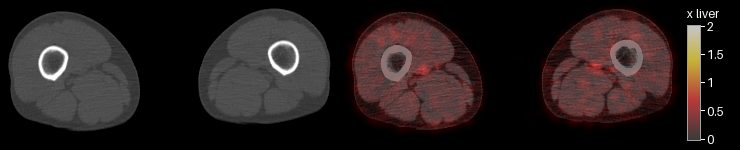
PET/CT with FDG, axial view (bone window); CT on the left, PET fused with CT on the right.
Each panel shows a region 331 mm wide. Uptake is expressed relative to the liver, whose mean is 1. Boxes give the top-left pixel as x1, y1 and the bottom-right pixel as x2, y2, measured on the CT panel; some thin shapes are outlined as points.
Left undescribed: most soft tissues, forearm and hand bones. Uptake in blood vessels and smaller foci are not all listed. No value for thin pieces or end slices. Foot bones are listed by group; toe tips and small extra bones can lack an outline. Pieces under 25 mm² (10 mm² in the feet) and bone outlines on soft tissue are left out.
Thighs.
Outlined structures:
Left femur: x1=267 y1=39 x2=299 y2=76; mean uptake 0.1 times the liver's
Right femur: x1=38 y1=45 x2=68 y2=81; mean uptake 0.1 times the liver's